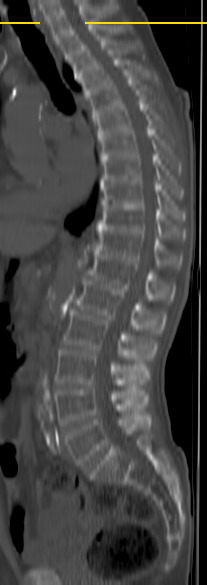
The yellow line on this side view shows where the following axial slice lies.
The line crosses the T1 vertebral body.
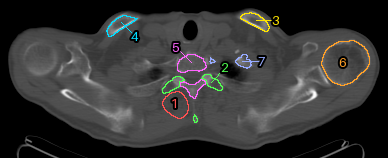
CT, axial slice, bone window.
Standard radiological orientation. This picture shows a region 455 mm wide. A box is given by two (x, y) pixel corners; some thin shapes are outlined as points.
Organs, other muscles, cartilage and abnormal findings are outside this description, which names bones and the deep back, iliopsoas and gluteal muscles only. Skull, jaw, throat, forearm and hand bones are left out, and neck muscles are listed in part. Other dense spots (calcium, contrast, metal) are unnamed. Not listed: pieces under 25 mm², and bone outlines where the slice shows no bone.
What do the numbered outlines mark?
1: right paraspinal muscles
2: T2
3: left clavicle
4: right clavicle
5: T1
6: left humerus
7: left rib 1
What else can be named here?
Left rib 2: (241, 82)-(256, 92) and (214, 73)-(227, 85)
Right rib 1: (134, 57)-(176, 72)
Right rib 2: (130, 76)-(168, 95)
Right humerus: (24, 42)-(57, 75)
Left scapula: outline (308, 42) (314, 43) (317, 49) (306, 55) (302, 61) (320, 65) (329, 83) (317, 84) (317, 96) (313, 100) (286, 110) (270, 123) (269, 129) (242, 130) (237, 121) (248, 114) (249, 106) (262, 110) (273, 95) (297, 82) (295, 72) (303, 56) (304, 45)
Right scapula: outline (73, 43) (88, 59) (88, 77) (108, 88) (122, 105) (130, 106) (132, 117) (142, 119) (139, 132) (127, 134) (113, 129) (99, 113) (61, 94) (61, 89) (69, 88) (87, 102) (97, 104) (94, 101) (94, 88) (83, 81) (79, 74) (56, 75) (59, 65) (71, 59) (68, 47)
Left paraspinal muscles: (200, 89)-(221, 117)